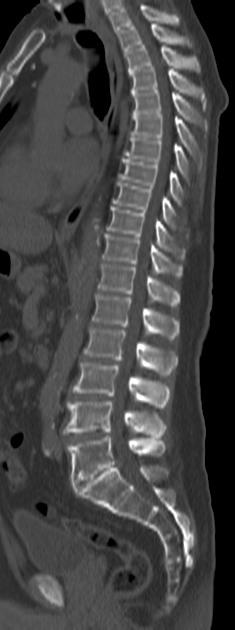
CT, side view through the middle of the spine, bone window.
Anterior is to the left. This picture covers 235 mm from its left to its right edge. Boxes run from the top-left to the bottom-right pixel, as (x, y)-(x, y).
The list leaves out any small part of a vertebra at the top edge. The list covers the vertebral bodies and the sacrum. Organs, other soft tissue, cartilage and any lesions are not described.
Vertebral bodies, top to bottom:
- C7: (103, 0)-(121, 10) (cut by the top edge)
- T1: (111, 12)-(130, 28)
- T2: (119, 29)-(138, 48)
- T3: (126, 48)-(149, 70)
- T4: (134, 69)-(155, 89)
- T5: (136, 93)-(160, 113)
- T6: (136, 116)-(161, 137)
- T7: (131, 138)-(160, 161)
- T8: (125, 162)-(157, 185)
- T9: (118, 184)-(149, 209)
- T10: (111, 210)-(143, 233)
- T11: (105, 237)-(137, 260)
- T12: (100, 264)-(135, 291)
- L1: (95, 297)-(130, 323)
- L2: (87, 330)-(124, 358)
- L3: (77, 363)-(116, 392)
- L4: (68, 402)-(112, 431)
- L5: (72, 438)-(113, 476)
- Sacrum and coccyx: (78, 465)-(193, 611)